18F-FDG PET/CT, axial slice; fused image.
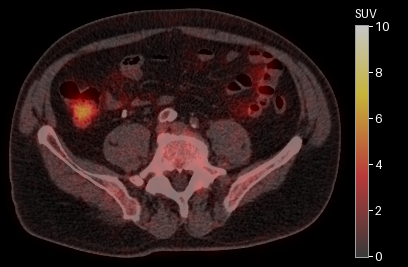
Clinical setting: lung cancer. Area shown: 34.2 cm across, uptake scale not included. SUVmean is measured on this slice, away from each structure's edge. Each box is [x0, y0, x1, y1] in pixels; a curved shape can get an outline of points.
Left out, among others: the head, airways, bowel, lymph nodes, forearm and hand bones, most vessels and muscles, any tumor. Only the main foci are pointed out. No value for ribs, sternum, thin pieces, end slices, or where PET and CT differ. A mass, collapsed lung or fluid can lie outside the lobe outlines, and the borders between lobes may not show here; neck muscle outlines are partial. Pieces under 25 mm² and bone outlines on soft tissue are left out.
Pelvic level.
Structures:
Left common iliac artery: [189, 117, 198, 127]
Right common iliac artery: [157, 108, 176, 123]
Left common iliac vein: [171, 122, 188, 132]
Right common iliac vein: [155, 124, 167, 133]
Left paraspinal muscles: [189, 194, 222, 233]; mean SUV 0.6
Right paraspinal muscles: [145, 197, 178, 235]; mean SUV 0.6
Right gluteus maximus: [99, 216, 119, 224]
Left gluteus medius: outline 285,165 291,165 291,170 278,189 250,203 243,201 254,185; mean SUV 0.7
Right gluteus medius: outline 42,148 72,173 107,193 118,205 118,210 100,209 58,186 43,163; mean SUV 0.9
Left psoas muscle: [209, 120, 247, 161]; mean SUV 0.8
Right psoas muscle: [105, 125, 148, 167]; mean SUV 0.8
Right iliacus muscle: [74, 157, 110, 172]
Left iliac bone: outline 297,134 301,137 299,149 281,166 252,184 228,215 223,201 231,185 243,174 273,159; mean SUV 1.6
Right iliac bone: outline 43,125 51,127 62,149 80,167 89,173 116,177 141,207 139,220 123,218 122,207 107,190 72,169 40,143 37,133; mean SUV 1.5
Sacrum: [129, 176, 142, 184]
Vertebra: outline 162,134 201,140 207,150 205,158 208,164 225,171 190,194 185,216 173,198 161,192 152,193 151,188 160,179 165,179 172,190 182,193 194,175 191,167 149,170 144,176 140,173 154,158; mean SUV 2.1
There is also increased uptake at [75, 103, 92, 121] (SUV up to 5.8 here), outside the named organs.